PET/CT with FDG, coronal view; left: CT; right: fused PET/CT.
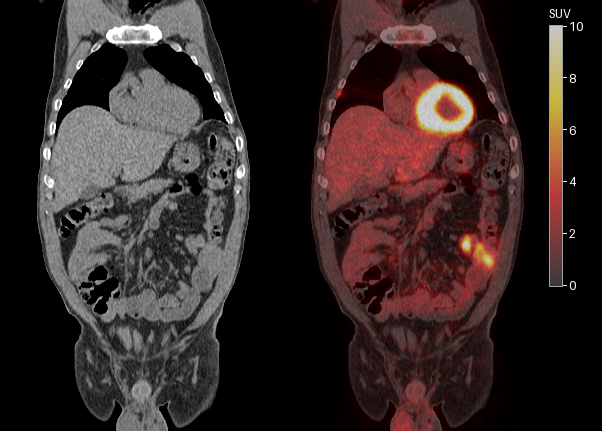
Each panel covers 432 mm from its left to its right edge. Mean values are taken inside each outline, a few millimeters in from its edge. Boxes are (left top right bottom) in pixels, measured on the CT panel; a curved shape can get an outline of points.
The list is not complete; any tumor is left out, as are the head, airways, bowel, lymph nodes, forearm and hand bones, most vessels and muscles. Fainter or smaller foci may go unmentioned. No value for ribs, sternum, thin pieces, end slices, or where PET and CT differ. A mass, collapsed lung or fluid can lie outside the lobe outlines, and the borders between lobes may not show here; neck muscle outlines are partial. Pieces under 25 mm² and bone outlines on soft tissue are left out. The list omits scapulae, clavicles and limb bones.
The plane lies in the middle of the trunk.
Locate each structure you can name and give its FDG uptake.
Gallbladder (80 186 99 200): SUVmean 1.4, below the liver. The liver is at (51 107 175 211), SUVmean 2.5. The left lower lobe is at (204 111 223 119). Right lower lobe at outline 62,103 73,103 74,106 72,106 62,114 60,121 56,126. The right middle lobe is at (63 84 111 108), SUVmean 0.7, well below the liver. The left upper lobe is at outline 159,45 168,45 172,51 182,52 189,56 193,65 199,67 203,73 203,78 211,90 213,98 220,109 219,111 205,113 204,115 203,103 193,87 190,87 184,81 167,78 147,61 143,52, SUVmean 0.4, well below the liver. Right upper lobe (72 45 125 85): SUVmean 0.4, well below the liver. Pancreas (129 178 171 201): SUVmean 1.9, below the liver. Stomach, (171 142 200 171), SUVmean 2.0, below the liver. Myocardium outline 163,86 179,86 189,92 197,103 199,117 191,128 187,130 162,128 147,115 145,107 148,97: above SUV 10, the top of the scale. Right atrium, (107 81 130 121), SUVmean 2.0, below the liver. Left ventricle, (158 92 193 126), SUVmean 5.0, well above the liver. Right ventricle (127 77 164 128): SUVmean 3.6, above the liver. Aorta at (129 79 138 93). Portal and splenic vein at (113 171 119 175). The pulmonary artery is at (141 69 160 78), SUVmean 1.6, below the liver. The sternum is at (119 24 153 42). Right ribs at (106 32 109 40) and (91 45 99 51) and (77 60 81 68) and (63 79 70 87) and (55 99 61 110) and (49 124 54 132) and (43 148 48 158) and (44 176 52 186). Left ribs: (176 45 180 51) and (190 56 196 65) and (204 73 211 81) and (214 92 219 102) and (224 112 231 123) and (236 137 242 149) and (236 165 243 177).
There is a focus of increased uptake in the chest, right of the midline, next to the right middle lobe (peak SUV 4.1 in this picture), at (63 92 66 95).
There is also increased uptake at (199 242 219 267) and (187 234 196 252) (brightest of these: peak above SUV 10, the top of the scale), outside the named organs.